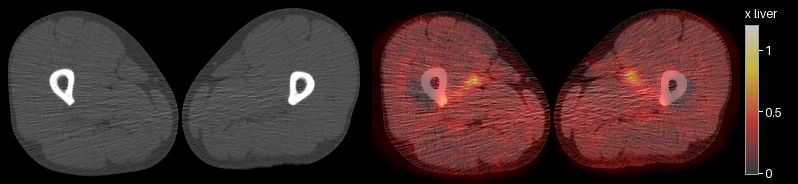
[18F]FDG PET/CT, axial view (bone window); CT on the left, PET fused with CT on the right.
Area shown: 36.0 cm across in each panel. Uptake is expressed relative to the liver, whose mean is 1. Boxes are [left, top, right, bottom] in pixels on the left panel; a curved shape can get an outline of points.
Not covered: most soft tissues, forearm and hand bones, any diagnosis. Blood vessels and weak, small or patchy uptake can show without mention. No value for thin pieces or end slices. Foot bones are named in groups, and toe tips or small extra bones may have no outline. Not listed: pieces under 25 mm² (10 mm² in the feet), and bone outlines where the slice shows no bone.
The slice passes through the thighs.
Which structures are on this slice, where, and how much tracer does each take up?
Anatomy and uptake:
Left femur: [287, 70, 315, 106]; mean uptake 0.2 times the liver's
Right femur: [49, 67, 74, 105]; mean uptake 0.3 times the liver's